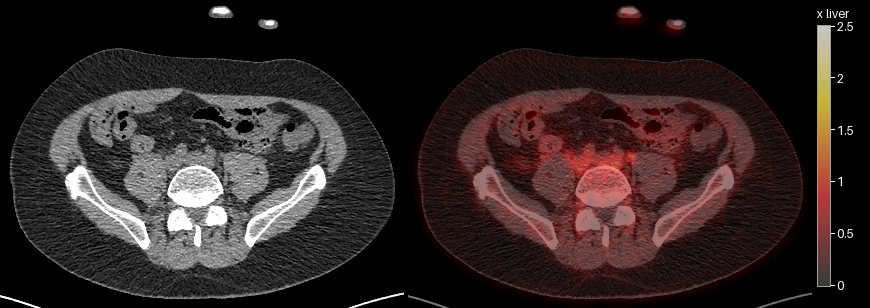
[18F]FDG PET/CT, axial slice; CT on the left, PET fused with CT on the right.
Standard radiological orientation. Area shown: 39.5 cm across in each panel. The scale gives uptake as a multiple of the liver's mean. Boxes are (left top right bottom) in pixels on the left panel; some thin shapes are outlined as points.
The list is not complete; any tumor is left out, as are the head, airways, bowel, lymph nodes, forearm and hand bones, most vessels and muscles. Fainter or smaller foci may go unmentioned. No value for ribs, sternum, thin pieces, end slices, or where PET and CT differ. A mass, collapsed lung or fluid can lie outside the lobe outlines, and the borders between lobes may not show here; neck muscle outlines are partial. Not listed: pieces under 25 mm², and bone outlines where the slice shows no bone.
Level of the iliac crests.
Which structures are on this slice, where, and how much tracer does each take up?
Outlined structures:
- Left iliac artery: (205 146 215 156)
- Right iliac artery: (176 143 187 156)
- Left iliac vein: (183 151 213 167); mean uptake 0.8 times the liver's
- Right common iliac vein: (165 154 181 170)
- Left deep back muscles: (205 226 244 265); mean uptake 0.3 times the liver's
- Right deep back muscles: (151 225 193 267); mean uptake 0.3 times the liver's
- Left gluteus medius: outline 311,192 318,194 318,204 304,219 283,233 263,238 277,218; mean uptake 0.3 times the liver's
- Right gluteus medius: outline 77,200 90,203 115,220 126,229 130,241 120,241 94,224 77,208; mean uptake 0.3 times the liver's
- Left psoas: (223 152 266 196); mean uptake 0.3 times the liver's
- Left iliacus: outline 300,172 303,174 298,184 287,196 267,207 257,207 263,198 279,189 286,188
- Right psoas: (125 155 166 201); mean uptake 0.3 times the liver's
- Right iliacus: outline 91,177 95,177 114,194 132,203 135,210 123,210 106,202 94,187; mean uptake 0.2 times the liver's
- Left ilium: outline 316,165 323,171 323,187 311,191 277,216 255,242 248,245 245,234 251,218 286,202 299,187 300,180; mean uptake 0.4 times the liver's
- Right ilium: outline 77,166 85,169 93,187 108,205 133,215 144,225 149,239 146,248 140,247 126,228 92,202 81,196 71,196 66,187 66,175; mean uptake 0.4 times the liver's
- Vertebra: (168 166 222 207) and (207 212 221 225) and (174 214 192 228) and (194 225 199 245); mean uptake 0.6 times the liver's